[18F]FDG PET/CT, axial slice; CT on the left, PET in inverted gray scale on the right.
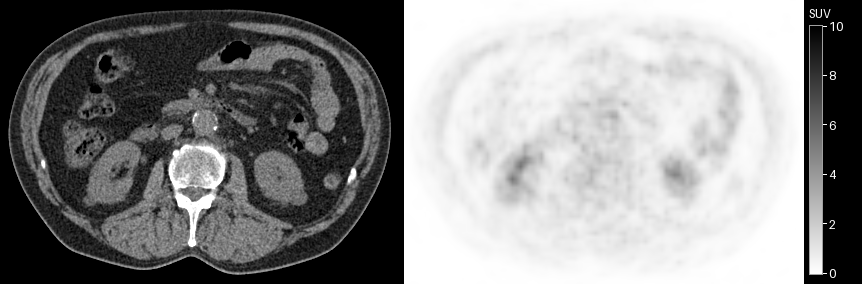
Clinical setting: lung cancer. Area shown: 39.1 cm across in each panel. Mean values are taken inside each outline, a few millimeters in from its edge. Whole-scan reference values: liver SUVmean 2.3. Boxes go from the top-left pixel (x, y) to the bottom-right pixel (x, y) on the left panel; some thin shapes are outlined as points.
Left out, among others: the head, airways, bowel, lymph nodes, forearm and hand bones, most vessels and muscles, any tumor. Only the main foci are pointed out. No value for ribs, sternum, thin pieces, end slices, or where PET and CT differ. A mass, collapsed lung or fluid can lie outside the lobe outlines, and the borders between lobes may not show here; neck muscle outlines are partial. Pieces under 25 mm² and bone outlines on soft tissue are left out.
The slice passes through the abdomen.
Anatomy and uptake:
Left kidney: (254, 150) to (305, 201); SUVmean 2.4, similar to the liver
Right kidney: (88, 141) to (139, 203); SUVmean 2.5, similar to the liver
Pancreas: (165, 99) to (184, 109)
Aorta: (191, 109) to (218, 134); SUVmean 2.1, similar to the liver
Inferior vena cava: (162, 124) to (182, 138)
Left deep back muscles: (200, 210) to (278, 258); SUVmean 0.8
Right deep back muscles: (108, 210) to (187, 254); SUVmean 0.8
Left psoas: (228, 159) to (245, 200); SUVmean 0.9
Right psoas: (145, 161) to (162, 198); SUVmean 1.0
Vertebra: (169, 146) to (225, 188) and outline (180, 195) (192, 203) (211, 197) (208, 208) (201, 208) (197, 214) (194, 245) (189, 245) (189, 212) (178, 205) (177, 197); SUVmean 1.8
Left rib: (348, 169) to (355, 180)
On PET there is increased uptake at (266, 170) to (276, 177), in or next to the left kidney (peak SUV 4.7 in this picture). Increased uptake in or close to the right kidney lies at (105, 174) to (113, 183) and (112, 157) to (123, 170); brightest of these: peak SUV 5.3 in this picture.